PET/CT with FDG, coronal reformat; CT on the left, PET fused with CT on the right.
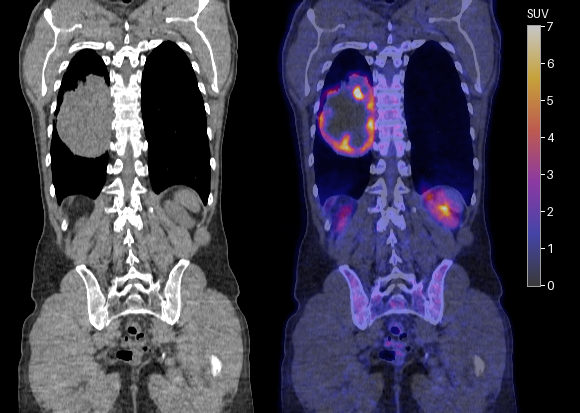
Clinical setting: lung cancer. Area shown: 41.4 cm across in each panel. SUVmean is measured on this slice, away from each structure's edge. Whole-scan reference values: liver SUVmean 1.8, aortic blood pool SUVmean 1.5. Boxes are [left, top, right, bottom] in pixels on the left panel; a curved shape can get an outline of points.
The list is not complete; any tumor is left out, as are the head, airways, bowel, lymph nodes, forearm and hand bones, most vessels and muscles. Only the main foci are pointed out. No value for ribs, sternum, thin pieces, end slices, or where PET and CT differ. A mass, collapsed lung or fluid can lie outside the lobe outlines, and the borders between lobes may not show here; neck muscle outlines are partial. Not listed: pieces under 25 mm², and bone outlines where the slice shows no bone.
The plane lies in the back part of the trunk.
Structures:
Left kidney: [167, 202, 191, 224]
Right kidney: [75, 218, 85, 226]
Left lower lobe: [141, 46, 209, 203]; SUVmean 0.5, well below the liver
Right lower lobe: [51, 130, 107, 201] and outline 96,58 101,58 108,76 100,69 92,69 59,89 65,72 83,69; SUVmean 0.6, well below the liver
Left upper lobe: outline 167,40 174,42 177,46 179,46 188,59 179,53 172,52 168,46 159,45 161,42 166,42
Right upper lobe: [67, 47, 99, 71]
Spleen: [173, 188, 199, 212]; SUVmean 2.3, above the liver
Left deep back muscles: [135, 213, 172, 270] and [129, 18, 147, 45]; SUVmean 0.7
Right deep back muscles: [91, 223, 124, 280] and [103, 23, 123, 48]; SUVmean 0.7
Left gluteus maximus: [150, 292, 240, 412]; SUVmean 0.6
Right gluteus maximus: [32, 293, 117, 412]; SUVmean 0.6
Left gluteus medius: [181, 265, 206, 314]; SUVmean 0.5
Right gluteus medius: [60, 269, 86, 321]; SUVmean 0.5
Left ilium: [164, 260, 188, 324]; SUVmean 1.8
Right ilium: [76, 265, 104, 329]; SUVmean 1.9
Sacrum: [104, 281, 164, 324]; SUVmean 1.7
Left femur: [211, 357, 220, 375]
Left scapula: outline 199,0 208,0 196,18 196,25 199,31 203,33 210,47 215,69 216,90 212,87 214,72 210,51 195,29 194,23 191,20 167,22 167,19 170,18 185,19 193,16 198,10
Right scapula: outline 46,9 50,12 51,22 56,28 67,30 75,25 77,27 72,31 60,31 57,33 55,46 52,52 48,54 43,70 45,92 42,94 43,65 46,54 54,45 54,32 44,15
Vertebrae (parts of 15 levels): [125, 23, 127, 29] and [124, 35, 128, 43] and [114, 40, 146, 57] and [106, 42, 113, 50] and [129, 56, 138, 68] and [112, 58, 122, 66] and [113, 76, 137, 90] and [114, 93, 137, 106] and [114, 107, 139, 122] and [115, 125, 139, 140] and [115, 141, 125, 155] and [131, 141, 141, 157] and [114, 160, 121, 173] and [134, 160, 141, 175] and outline 117,178 122,188 120,206 117,192 102,191 105,186 111,185 and [131, 179, 144, 205] and outline 114,197 116,197 121,213 125,207 133,211 136,197 138,197 141,210 135,210 132,213 137,218 136,224 131,224 126,219 120,229 117,224 119,217 117,211 106,212 104,210 105,207 114,205 and [138, 216, 141, 227] and [113, 221, 118, 231] and [123, 230, 132, 245] and [126, 250, 137, 264] and [117, 267, 147, 282]; SUVmean 1.7
Right ribs: [69, 42, 102, 52] and [103, 56, 110, 64] and [59, 62, 66, 73] and [109, 69, 114, 82] and [54, 81, 59, 90] and [51, 102, 55, 113] and [48, 125, 51, 136] and [110, 142, 114, 148] and [46, 155, 49, 166] and [106, 165, 112, 173] and [50, 186, 53, 196] and [62, 221, 66, 229]
Left ribs: [148, 40, 160, 48] and [178, 42, 190, 52] and [139, 56, 144, 64] and [192, 63, 198, 73] and [136, 70, 140, 82] and [198, 83, 204, 94] and [138, 88, 139, 96] and [205, 104, 209, 113] and [140, 121, 142, 127] and [207, 128, 210, 140] and [143, 141, 146, 150] and [210, 158, 214, 168] and [141, 165, 147, 175] and [208, 193, 212, 205]
Increased uptake in or close to the left kidney lies at [164, 195, 167, 198] and [174, 204, 186, 215]; highest among them: peak above SUV 7, the top of the scale.
Increased uptake in the chest, right of the midline covers [89, 76, 113, 152] (peak above SUV 7, the top of the scale). Increased uptake in the chest, right of the midline covers [54, 111, 92, 154] (peak SUV 6.4 in this picture). Focal uptake in the chest, right of the midline, at [60, 86, 75, 96]: peak SUV 4.0 in this picture. A focus of increased uptake lies in the chest, right of the midline, next to the right lower lobe, at [89, 72, 94, 76]; peak SUV 3.3 in this picture.